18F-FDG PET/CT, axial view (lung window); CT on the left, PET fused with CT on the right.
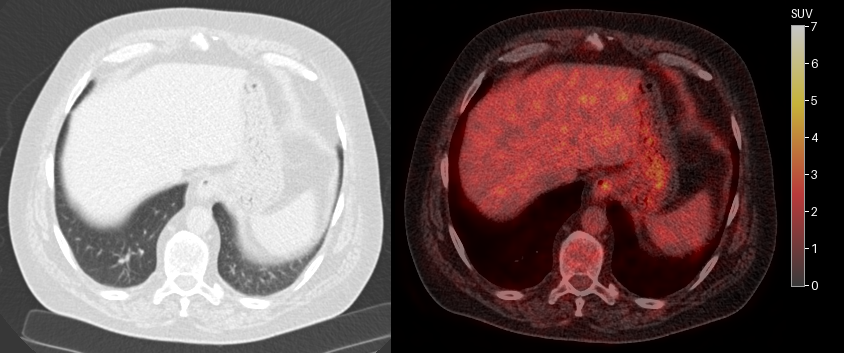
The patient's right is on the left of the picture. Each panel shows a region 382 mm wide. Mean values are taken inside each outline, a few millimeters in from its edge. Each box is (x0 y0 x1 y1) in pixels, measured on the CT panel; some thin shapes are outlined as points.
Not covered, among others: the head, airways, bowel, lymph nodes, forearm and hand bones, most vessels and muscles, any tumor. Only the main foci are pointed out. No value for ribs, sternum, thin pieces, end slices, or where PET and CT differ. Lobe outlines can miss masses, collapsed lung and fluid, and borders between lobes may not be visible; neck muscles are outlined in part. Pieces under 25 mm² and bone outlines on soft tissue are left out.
Level of the lung bases and upper abdomen.
[{"structure": "liver", "location": "(64 63 246 220)", "uptake": "mean SUV 2.2"}, {"structure": "lower lobe of the left lung", "location": "outline 216,203 221,203 232,215 241,250 258,263 294,260 309,252 325,230 326,236 294,282 266,296 250,296 233,288 219,274 221,234 211,209 and (338 149 343 194)", "uptake": "mean SUV 0.5"}, {"structure": "lower lobe of the right lung", "location": "outline 67,117 60,154 61,185 67,202 87,223 97,227 118,226 147,198 170,187 186,184 183,206 167,220 158,235 155,268 137,285 124,288 104,285 88,276 77,263 57,222 54,149", "uptake": "mean SUV 0.5"}, {"structure": "middle lobe of the right lung", "location": "(74 81 92 105)"}, {"structure": "spleen", "location": "(251 189 317 254)", "uptake": "mean SUV 1.9"}, {"structure": "stomach with its contents", "location": "(222 77 283 214)", "uptake": "mean SUV 1.9"}, {"structure": "aorta", "location": "(185 206 210 233)", "uptake": "mean SUV 1.6"}, {"structure": "IVC", "location": "(153 169 180 185)", "uptake": "mean SUV 1.6"}, {"structure": "left paraspinal muscles", "location": "(190 298 241 326)", "uptake": "mean SUV 0.6"}, {"structure": "right paraspinal muscles", "location": "(124 298 177 320)", "uptake": "mean SUV 0.7"}, {"structure": "vertebrae (parts of two levels)", "location": "(154 230 218 303) and (181 298 187 316)", "uptake": "mean SUV 1.8"}, {"structure": "right ribs", "location": "(65 79 84 111) and (45 152 52 185) and (53 224 73 265) and (101 291 126 299)"}, {"structure": "left ribs", "location": "(336 115 344 146) and (333 194 343 223) and (296 255 323 288) and (213 284 223 297) and (238 298 269 308)"}]